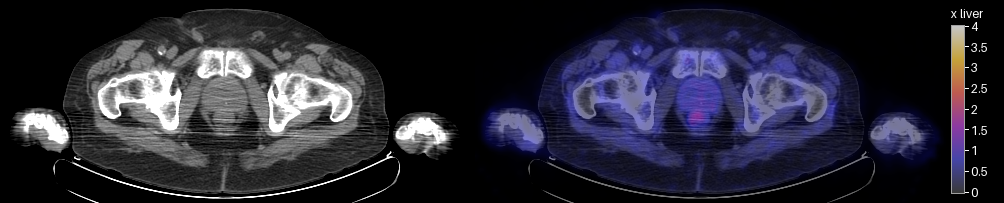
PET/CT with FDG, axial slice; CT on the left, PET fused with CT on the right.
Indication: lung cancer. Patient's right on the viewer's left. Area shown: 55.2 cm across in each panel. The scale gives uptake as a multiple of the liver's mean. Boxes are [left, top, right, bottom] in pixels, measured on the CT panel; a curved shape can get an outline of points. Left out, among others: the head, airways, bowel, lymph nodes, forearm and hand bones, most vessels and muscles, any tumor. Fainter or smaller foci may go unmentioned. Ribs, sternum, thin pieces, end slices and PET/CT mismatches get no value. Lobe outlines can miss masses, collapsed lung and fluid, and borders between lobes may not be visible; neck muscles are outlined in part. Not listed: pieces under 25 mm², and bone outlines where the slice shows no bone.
Pelvis.
[{"structure": "left femoral artery", "location": "[284, 51, 291, 58]"}, {"structure": "right femoral artery", "location": "[157, 46, 165, 54]"}, {"structure": "left femoral vein", "location": "[274, 51, 284, 60]"}, {"structure": "right femoral vein", "location": "[167, 48, 175, 57]"}, {"structure": "left gluteus maximus", "location": "outline 343,123 352,124 348,132 296,157 255,168 247,168 243,163 246,153 292,134", "uptake": "mean uptake 0.4 times the liver's"}, {"structure": "right gluteus maximus", "location": "outline 100,120 150,132 172,141 200,155 204,164 199,167 190,166 150,150 134,148 102,131 98,125", "uptake": "mean uptake 0.5 times the liver's"}, {"structure": "left iliopsoas", "location": "[296, 55, 321, 75]", "uptake": "mean uptake 0.7 times the liver's"}, {"structure": "right iliopsoas", "location": "[132, 52, 153, 67]", "uptake": "mean uptake 0.8 times the liver's"}, {"structure": "left acetabulum and ischium", "location": "[267, 88, 299, 133]", "uptake": "mean uptake 0.5 times the liver's"}, {"structure": "left pubic bone", "location": "[225, 51, 250, 78]", "uptake": "mean uptake 0.6 times the liver's"}, {"structure": "left acetabulum", "location": "[275, 76, 280, 82]"}, {"structure": "right acetabulum and ischium", "location": "[149, 90, 180, 130]", "uptake": "mean uptake 0.5 times the liver's"}, {"structure": "right pubic bone", "location": "[197, 50, 222, 77]", "uptake": "mean uptake 0.8 times the liver's"}, {"structure": "left femur", "location": "[278, 72, 352, 121]", "uptake": "mean uptake 0.3 times the liver's"}, {"structure": "right femur", "location": "[98, 70, 170, 117]", "uptake": "mean uptake 0.4 times the liver's"}]